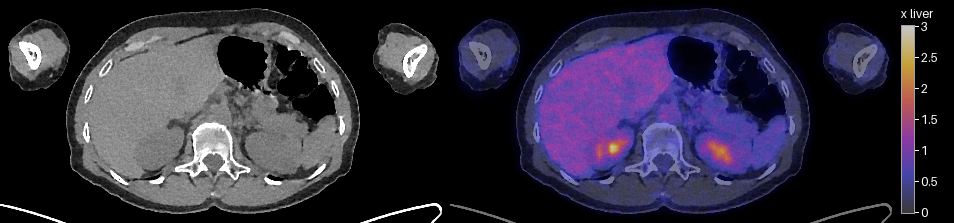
[18F]FDG PET/CT, transverse slice; CT on the left, PET fused with CT on the right.
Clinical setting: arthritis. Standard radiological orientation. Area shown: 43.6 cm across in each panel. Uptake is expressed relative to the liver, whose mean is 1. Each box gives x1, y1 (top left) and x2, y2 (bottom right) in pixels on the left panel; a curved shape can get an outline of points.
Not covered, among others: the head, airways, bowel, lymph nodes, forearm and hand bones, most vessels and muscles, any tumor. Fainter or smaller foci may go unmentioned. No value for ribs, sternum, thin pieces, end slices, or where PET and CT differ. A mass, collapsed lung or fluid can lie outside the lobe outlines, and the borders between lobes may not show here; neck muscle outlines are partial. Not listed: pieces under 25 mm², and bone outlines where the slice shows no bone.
The slice passes through the abdomen.
Anatomy and uptake:
- Left adrenal gland: x1=238 y1=115 x2=251 y2=126
- Right adrenal gland: x1=179 y1=118 x2=188 y2=122
- Left kidney: x1=245 y1=132 x2=291 y2=168; mean uptake 1.4 times the liver's
- Right kidney: x1=135 y1=127 x2=183 y2=169; mean uptake 1.4 times the liver's
- Liver: x1=90 y1=34 x2=225 y2=177; here 1.0 times the whole liver's mean
- Pancreas: x1=252 y1=100 x2=307 y2=136; mean uptake 0.7 times the liver's
- Spleen: x1=282 y1=115 x2=335 y2=166; mean uptake 0.7 times the liver's
- Stomach: x1=215 y1=34 x2=275 y2=108; mean uptake 0.2 times the liver's
- Aorta: x1=212 y1=103 x2=231 y2=120; mean uptake 0.8 times the liver's
- Inferior vena cava: x1=175 y1=103 x2=200 y2=119
- Left deep back muscles: x1=220 y1=175 x2=285 y2=203; mean uptake 0.2 times the liver's
- Right deep back muscles: x1=141 y1=176 x2=208 y2=201; mean uptake 0.2 times the liver's
- Left humerus: x1=404 y1=43 x2=427 y2=77; mean uptake 0.1 times the liver's
- Right humerus: x1=20 y1=40 x2=40 y2=68; mean uptake 0.1 times the liver's
- Vertebra: x1=175 y1=124 x2=251 y2=179; mean uptake 0.5 times the liver's
- Right ribs: x1=100 y1=61 x2=111 y2=75 and x1=84 y1=85 x2=91 y2=101 and x1=83 y1=122 x2=88 y2=141 and x1=111 y1=172 x2=127 y2=184 and x1=149 y1=176 x2=164 y2=183
- Left ribs: x1=314 y1=58 x2=324 y2=72 and x1=332 y1=81 x2=337 y2=95 and x1=340 y1=116 x2=344 y2=134 and x1=308 y1=164 x2=325 y2=178 and x1=265 y1=178 x2=280 y2=184
On PET there is increased uptake at x1=267 y1=148 x2=274 y2=153, in or next to the left kidney (peak uptake 2.3 times the liver's mean). Increased uptake in or close to the right kidney lies at x1=159 y1=143 x2=168 y2=152; peak uptake 2.9 times the liver's mean.